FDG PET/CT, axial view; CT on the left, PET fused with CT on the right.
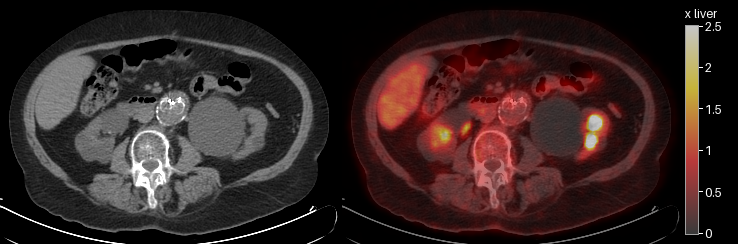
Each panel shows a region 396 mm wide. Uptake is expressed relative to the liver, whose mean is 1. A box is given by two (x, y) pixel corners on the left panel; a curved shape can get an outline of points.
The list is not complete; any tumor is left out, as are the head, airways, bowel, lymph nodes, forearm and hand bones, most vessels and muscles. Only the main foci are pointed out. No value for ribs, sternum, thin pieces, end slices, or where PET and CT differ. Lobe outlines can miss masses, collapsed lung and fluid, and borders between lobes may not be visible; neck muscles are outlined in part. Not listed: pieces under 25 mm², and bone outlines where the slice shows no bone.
Abdomen.
Left kidney (231, 107)-(266, 156): mean uptake 1.8 times the liver's. Right kidney: (75, 118)-(115, 161). The liver is at (35, 56)-(94, 129), here 1.0 times the whole liver's mean. Aorta (157, 93)-(186, 124): mean uptake 0.6 times the liver's. The inferior vena cava is at (136, 109)-(153, 122). Left deep back muscles (158, 175)-(211, 211): mean uptake 0.3 times the liver's. Right deep back muscles, (93, 182)-(145, 211), mean uptake 0.4 times the liver's. Left psoas, (177, 139)-(199, 168), mean uptake 0.3 times the liver's. Right psoas (111, 141)-(128, 173): mean uptake 0.4 times the liver's. Vertebrae (parts of two levels), (130, 130)-(176, 185) and (155, 176)-(162, 185) and (139, 177)-(156, 207), mean uptake 0.8 times the liver's.
On PET there is increased uptake at (243, 115)-(259, 147), in or next to the left kidney (peak above 2.5 times the liver's mean, the top of the scale). On PET there is increased uptake at (100, 132)-(105, 138), in or next to the right kidney (peak uptake 2.4 times the liver's mean).